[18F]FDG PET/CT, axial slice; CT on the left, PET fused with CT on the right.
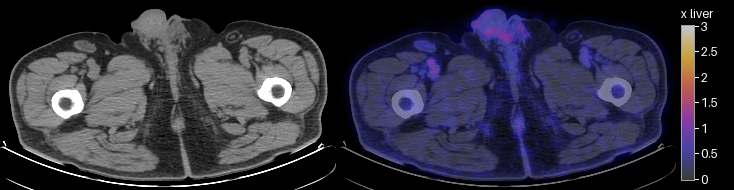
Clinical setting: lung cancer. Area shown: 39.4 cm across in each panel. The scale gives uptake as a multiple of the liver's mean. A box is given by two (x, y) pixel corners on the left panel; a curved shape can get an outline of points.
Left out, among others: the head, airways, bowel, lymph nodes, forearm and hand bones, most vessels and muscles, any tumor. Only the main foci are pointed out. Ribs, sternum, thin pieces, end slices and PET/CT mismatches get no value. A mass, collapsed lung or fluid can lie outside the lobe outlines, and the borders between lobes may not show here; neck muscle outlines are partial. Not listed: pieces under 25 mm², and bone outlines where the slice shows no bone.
Level of the upper thighs, below the pelvic bones.
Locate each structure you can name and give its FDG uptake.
[{"structure": "left gluteus maximus", "location": "(223, 120)-(296, 160)", "uptake": "mean uptake 0.2 times the liver's"}, {"structure": "right gluteus maximus", "location": "(55, 131)-(153, 169)", "uptake": "mean uptake 0.2 times the liver's"}, {"structure": "left femur", "location": "(258, 77)-(291, 106)", "uptake": "mean uptake 0.4 times the liver's"}, {"structure": "right femur", "location": "(52, 89)-(83, 118)", "uptake": "mean uptake 0.4 times the liver's"}]